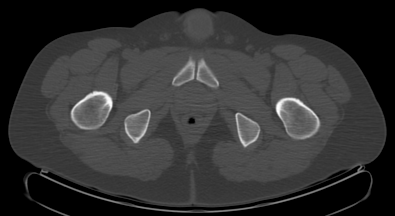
CT, axial slice, bone window.
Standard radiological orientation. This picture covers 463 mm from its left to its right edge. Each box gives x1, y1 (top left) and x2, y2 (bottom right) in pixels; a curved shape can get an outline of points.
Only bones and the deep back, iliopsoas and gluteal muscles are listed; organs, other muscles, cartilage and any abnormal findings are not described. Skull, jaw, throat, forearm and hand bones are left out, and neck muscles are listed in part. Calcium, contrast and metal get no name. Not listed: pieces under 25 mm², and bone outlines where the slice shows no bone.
Pelvis.
[{"structure": "left ischium", "location": "x1=235 y1=112 x2=259 y2=147"}, {"structure": "left pubic bone", "location": "x1=196 y1=58 x2=218 y2=88"}, {"structure": "right ischium", "location": "x1=124 y1=109 x2=150 y2=143"}, {"structure": "right pubic bone", "location": "x1=172 y1=58 x2=194 y2=85"}, {"structure": "left femur", "location": "x1=275 y1=96 x2=321 y2=140"}, {"structure": "right femur", "location": "x1=69 y1=90 x2=113 y2=130"}, {"structure": "left gluteus maximus", "location": "x1=215 y1=142 x2=315 y2=179"}, {"structure": "right gluteus maximus", "location": "x1=65 y1=135 x2=171 y2=178"}, {"structure": "left iliopsoas", "location": "x1=276 y1=64 x2=295 y2=93"}, {"structure": "right iliopsoas", "location": "x1=96 y1=58 x2=117 y2=87"}]